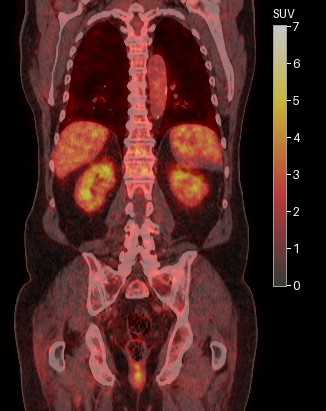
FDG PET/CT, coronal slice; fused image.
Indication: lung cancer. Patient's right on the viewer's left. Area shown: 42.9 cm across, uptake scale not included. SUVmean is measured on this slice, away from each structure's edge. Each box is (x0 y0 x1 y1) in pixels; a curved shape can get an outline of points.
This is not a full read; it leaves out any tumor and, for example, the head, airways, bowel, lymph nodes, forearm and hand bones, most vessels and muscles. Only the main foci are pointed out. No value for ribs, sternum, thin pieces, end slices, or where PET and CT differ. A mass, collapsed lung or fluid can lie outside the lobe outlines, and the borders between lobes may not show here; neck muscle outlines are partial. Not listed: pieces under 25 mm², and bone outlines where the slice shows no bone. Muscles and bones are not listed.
The plane lies in the back part of the trunk.
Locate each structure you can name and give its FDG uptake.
Left kidney (168 171 208 205): SUVmean about 3.4. Right kidney (74 163 114 211): SUVmean about 3.8. Liver (55 122 107 177): SUVmean about 3.1. Left lower lobe, (153 49 219 142), SUVmean about 1.0. Right lower lobe, (59 66 128 145), SUVmean about 1.1. Left upper lobe (153 19 205 72): SUVmean about 0.7. Right upper lobe (70 21 127 89): SUVmean about 1.0. The spleen is at (169 124 222 170), SUVmean about 2.8. Aorta (148 54 166 119): SUVmean about 2.4.
On PET there is increased uptake at (82 190 89 198) and (103 167 108 174), in or next to the right kidney (brightest of these: peak SUV 5.9 in this picture).